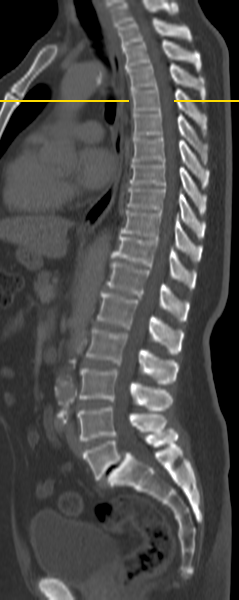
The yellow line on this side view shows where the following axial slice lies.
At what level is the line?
The line crosses the T5 vertebral body.
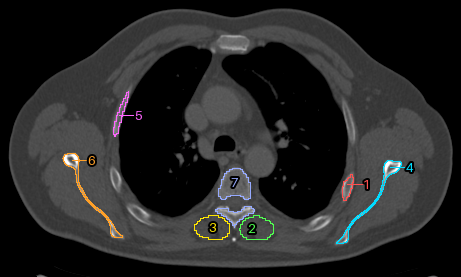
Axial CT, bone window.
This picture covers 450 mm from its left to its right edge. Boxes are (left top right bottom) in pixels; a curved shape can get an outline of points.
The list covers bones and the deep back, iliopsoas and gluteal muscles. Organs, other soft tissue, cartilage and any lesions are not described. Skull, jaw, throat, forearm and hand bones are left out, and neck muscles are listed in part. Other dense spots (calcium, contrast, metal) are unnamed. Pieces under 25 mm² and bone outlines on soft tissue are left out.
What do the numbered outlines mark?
1: left 4th rib
2: left deep back muscles
3: right deep back muscles
4: left scapula
5: right 3rd rib
6: right scapula
7: T5 vertebra
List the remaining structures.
Left 3rd rib: (342 101 355 143)
Left 5th rib: (300 215 330 231)
Right 4th rib: (111 167 121 191)
Right 5th rib: (128 204 156 225)
Sternum: (216 34 248 52)